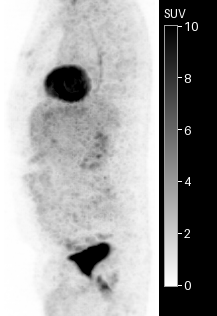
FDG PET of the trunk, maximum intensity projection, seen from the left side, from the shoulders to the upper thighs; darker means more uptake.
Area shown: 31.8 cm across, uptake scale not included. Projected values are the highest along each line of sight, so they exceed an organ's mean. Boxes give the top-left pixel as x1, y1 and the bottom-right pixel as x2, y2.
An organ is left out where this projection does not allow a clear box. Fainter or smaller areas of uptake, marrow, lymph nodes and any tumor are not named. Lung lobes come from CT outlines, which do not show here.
[{"structure": "heart", "location": "x1=34 y1=57 x2=102 y2=102", "uptake": "peak above the display maximum of SUV 10"}, {"structure": "liver", "location": "x1=25 y1=92 x2=118 y2=172", "uptake": "around SUV 3.2 as projected"}, {"structure": "bladder", "location": "x1=64 y1=240 x2=113 y2=280", "uptake": "peak above the display maximum of SUV 10"}, {"structure": "kidney region", "location": "x1=76 y1=125 x2=114 y2=177", "uptake": "SUV up to 7.1 here"}]
A focus of increased uptake lies at the level of the lower neck, at x1=70 y1=0 x2=77 y2=6; SUV up to 5.5 here. Focal uptake at the level of the chest, at x1=97 y1=51 x2=102 y2=67: SUV up to 5.2 here.
Further areas of uptake project over the abdomen or pelvis at x1=95 y1=275 x2=111 y2=294, x1=65 y1=242 x2=75 y2=250 and x1=74 y1=245 x2=86 y2=251; highest among them: SUV up to 8.1 here.